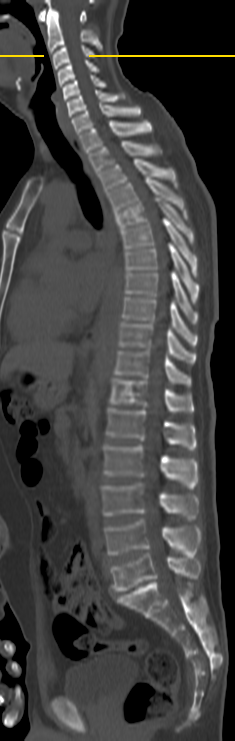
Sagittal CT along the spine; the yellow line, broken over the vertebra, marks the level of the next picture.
The line crosses the C3 vertebral body.
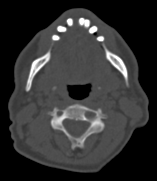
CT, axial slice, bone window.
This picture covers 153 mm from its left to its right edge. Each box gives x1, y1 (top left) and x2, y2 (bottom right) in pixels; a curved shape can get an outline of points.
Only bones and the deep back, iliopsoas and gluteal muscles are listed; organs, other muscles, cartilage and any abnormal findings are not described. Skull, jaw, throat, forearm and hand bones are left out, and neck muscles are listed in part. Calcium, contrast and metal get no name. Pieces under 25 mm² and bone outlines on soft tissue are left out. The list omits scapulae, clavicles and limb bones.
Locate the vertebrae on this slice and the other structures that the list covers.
Labeled structures:
- C3 vertebra: x1=49 y1=104 x2=106 y2=148